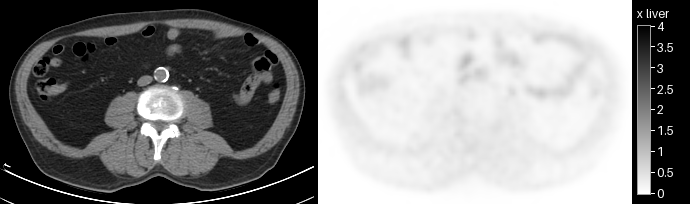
FDG PET/CT, axial slice; left: CT; right: PET, darker meaning more uptake.
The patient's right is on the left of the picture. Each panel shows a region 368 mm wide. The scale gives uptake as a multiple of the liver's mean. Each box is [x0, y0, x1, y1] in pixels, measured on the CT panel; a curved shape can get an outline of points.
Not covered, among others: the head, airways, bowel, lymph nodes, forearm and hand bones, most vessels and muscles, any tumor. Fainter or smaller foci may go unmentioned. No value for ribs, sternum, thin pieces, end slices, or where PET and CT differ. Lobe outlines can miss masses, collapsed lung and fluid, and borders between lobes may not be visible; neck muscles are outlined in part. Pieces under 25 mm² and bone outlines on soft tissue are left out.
Abdominal level.
Aorta at [154, 66, 168, 81]. The inferior vena cava is at [137, 75, 151, 86]. The left deep back muscles are at [164, 135, 214, 174], mean uptake 0.3 times the liver's. Right deep back muscles, [103, 136, 152, 174], mean uptake 0.3 times the liver's. Left psoas, [185, 93, 209, 128], mean uptake 0.3 times the liver's. The right psoas is at [107, 93, 136, 126], mean uptake 0.3 times the liver's. Vertebrae (parts of two levels) at outline 148,91 153,92 153,94 145,107 150,114 159,115 166,119 150,119 139,113 137,108 140,97 and [141, 124, 148, 133] and [170, 125, 180, 136] and outline 148,127 151,127 158,136 167,129 171,130 174,135 163,142 157,159 154,157 154,142 149,135 145,134.